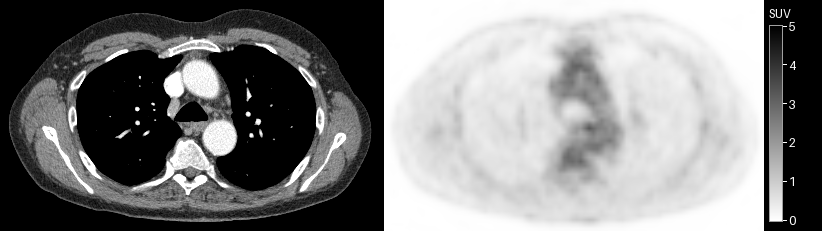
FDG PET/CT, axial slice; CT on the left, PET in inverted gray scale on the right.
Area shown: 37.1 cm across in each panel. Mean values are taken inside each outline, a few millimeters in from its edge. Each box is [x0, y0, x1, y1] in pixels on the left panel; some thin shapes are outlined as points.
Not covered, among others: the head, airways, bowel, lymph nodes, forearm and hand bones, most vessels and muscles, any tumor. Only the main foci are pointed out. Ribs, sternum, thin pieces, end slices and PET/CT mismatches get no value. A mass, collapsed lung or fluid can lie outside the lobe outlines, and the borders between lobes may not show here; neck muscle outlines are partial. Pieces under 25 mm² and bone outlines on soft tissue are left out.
The slice passes through the chest.
| Structure | Location | Uptake |
|---|---|---|
| left lower lobe | [217, 154, 282, 188] | SUVmean 0.7 |
| left upper lobe | [213, 45, 315, 176] | SUVmean 0.5 |
| right upper lobe | [77, 51, 181, 184] | SUVmean 0.5 |
| aorta | [183, 60, 219, 98] and [202, 120, 236, 155] | SUVmean 2.4 |
| left deep back muscles | [193, 185, 227, 204] | SUVmean 0.7 |
| right deep back muscles | [153, 183, 182, 201] | SUVmean 0.9 |
| left scapula | outline 338,133 343,133 345,139 332,150 321,170 302,189 305,181 325,161 | - |
| right scapula | outline 45,126 55,130 60,148 77,175 91,191 77,179 56,145 45,135 42,129 | - |
| sternum | [169, 39, 218, 55] | - |
| vertebrae (parts of two levels) | [171, 140, 207, 169] and [175, 174, 185, 179] and [196, 176, 204, 180] and [174, 178, 205, 193] | SUVmean 2.6 |
| right ribs | [105, 49, 127, 61] and [71, 72, 85, 90] and [69, 108, 76, 131] and [80, 152, 101, 179] and [146, 161, 174, 188] | - |
| left ribs | [257, 43, 276, 53] and [299, 68, 315, 87] and [316, 108, 322, 133] and [285, 159, 307, 185] and [206, 164, 233, 189] | - |